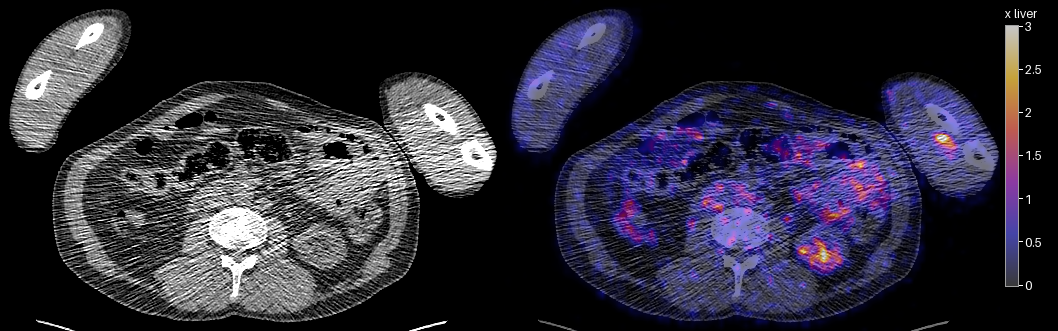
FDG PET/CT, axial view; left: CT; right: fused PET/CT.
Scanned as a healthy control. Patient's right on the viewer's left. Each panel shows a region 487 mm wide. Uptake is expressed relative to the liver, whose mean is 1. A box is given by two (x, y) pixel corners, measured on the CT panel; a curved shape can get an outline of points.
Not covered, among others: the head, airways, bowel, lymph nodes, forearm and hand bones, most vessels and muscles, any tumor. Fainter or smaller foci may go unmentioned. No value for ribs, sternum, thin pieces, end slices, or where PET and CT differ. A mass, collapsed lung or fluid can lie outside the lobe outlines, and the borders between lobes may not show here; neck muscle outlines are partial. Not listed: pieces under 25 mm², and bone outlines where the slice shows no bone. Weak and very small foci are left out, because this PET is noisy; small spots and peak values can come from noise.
Abdominal level.
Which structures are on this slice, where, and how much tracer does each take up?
Structures:
Left kidney: (293, 223)-(347, 268); mean uptake 1.1 times the liver's
Aorta: (231, 186)-(254, 204); mean uptake 1.0 times the liver's
Inferior vena cava: (207, 194)-(226, 207)
Left deep back muscles: (243, 269)-(308, 309); mean uptake 0.3 times the liver's
Right deep back muscles: (166, 267)-(229, 308); mean uptake 0.2 times the liver's
Left psoas: (267, 220)-(285, 256); mean uptake 0.2 times the liver's
Right psoas: (183, 218)-(208, 254); mean uptake 0.3 times the liver's
Vertebra: (209, 207)-(266, 248) and outline (221, 255) (231, 258) (238, 264) (252, 255) (256, 257) (253, 266) (243, 269) (240, 273) (236, 296) (232, 296) (234, 273) (228, 266) (223, 266); mean uptake 0.6 times the liver's
Increased uptake in or close to the left kidney lies at (298, 248)-(303, 253) and (313, 246)-(327, 261); highest among them: peak above 3 times the liver's mean, the top of the scale.
There is a focus of increased uptake in or next to an arm or hand (peak above 3 times the liver's mean, the top of the scale), at (434, 134)-(449, 145).